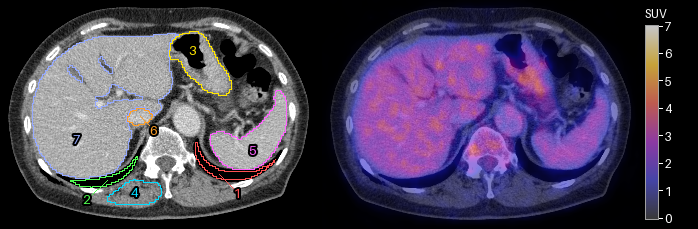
[18F]FDG PET/CT, axial view; CT on the left, PET fused with CT on the right.
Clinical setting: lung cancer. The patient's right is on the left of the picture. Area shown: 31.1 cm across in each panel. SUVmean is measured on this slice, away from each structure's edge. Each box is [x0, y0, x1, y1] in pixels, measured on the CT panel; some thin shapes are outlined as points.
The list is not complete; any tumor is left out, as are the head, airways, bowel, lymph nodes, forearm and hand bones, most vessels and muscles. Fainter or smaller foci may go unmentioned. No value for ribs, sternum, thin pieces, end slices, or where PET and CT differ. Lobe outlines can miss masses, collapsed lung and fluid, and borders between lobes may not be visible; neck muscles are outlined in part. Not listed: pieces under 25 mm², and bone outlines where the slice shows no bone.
Lower chest and upper abdomen.
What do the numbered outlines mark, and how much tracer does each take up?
1: lower lobe of the left lung
2: lower lobe of the right lung
3: stomach with its contents, mean SUV 2.3
4: right paraspinal muscles, mean SUV 0.7
5: spleen, mean SUV 2.4
6: IVC, mean SUV 2.3
7: liver, mean SUV 2.8
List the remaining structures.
Gallbladder: [68, 66, 81, 79]
Aorta: [173, 105, 200, 135]; mean SUV 2.1
Portal or splenic vein: [96, 100, 106, 107]
Left paraspinal muscles: [175, 177, 229, 204]; mean SUV 0.7
Vertebrae (parts of two levels): [141, 126, 188, 173] and [165, 179, 171, 198]; mean SUV 3.0
Right ribs: [47, 46, 58, 59] and [28, 80, 35, 92] and [24, 116, 29, 132] and [38, 159, 51, 173] and [81, 188, 100, 192]
Left ribs: [259, 45, 271, 55] and [279, 73, 285, 82] and [290, 102, 294, 118] and [276, 148, 286, 164] and [189, 155, 194, 164] and [230, 179, 252, 187]